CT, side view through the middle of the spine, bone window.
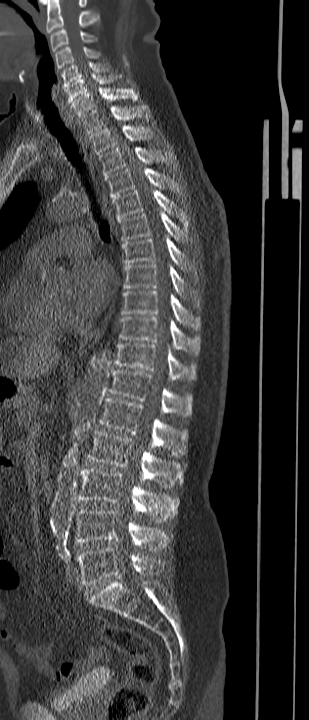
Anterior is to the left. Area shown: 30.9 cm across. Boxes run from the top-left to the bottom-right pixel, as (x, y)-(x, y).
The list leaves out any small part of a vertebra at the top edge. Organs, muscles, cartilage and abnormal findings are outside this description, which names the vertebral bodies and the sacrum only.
[{"structure": "C2", "location": "(46, 0)-(63, 32) (cut by the top edge)"}, {"structure": "C3", "location": "(50, 33)-(67, 48)"}, {"structure": "C4", "location": "(56, 49)-(72, 66)"}, {"structure": "C5", "location": "(64, 66)-(78, 81)"}, {"structure": "C6", "location": "(66, 82)-(83, 97)"}, {"structure": "C7", "location": "(72, 94)-(92, 114)"}, {"structure": "T1", "location": "(82, 112)-(102, 130)"}, {"structure": "T2", "location": "(91, 130)-(112, 151)"}, {"structure": "T3", "location": "(101, 150)-(124, 170)"}, {"structure": "T4", "location": "(109, 171)-(132, 194)"}, {"structure": "T5", "location": "(115, 193)-(141, 215)"}, {"structure": "T6", "location": "(121, 216)-(149, 238)"}, {"structure": "T7", "location": "(124, 239)-(154, 262)"}, {"structure": "T8", "location": "(125, 265)-(156, 287)"}, {"structure": "T9", "location": "(124, 292)-(156, 313)"}, {"structure": "T10", "location": "(122, 317)-(156, 339)"}, {"structure": "T11", "location": "(118, 345)-(154, 367)"}, {"structure": "T12", "location": "(112, 371)-(150, 398)"}, {"structure": "L1", "location": "(103, 399)-(141, 431)"}, {"structure": "L2", "location": "(91, 432)-(131, 466)"}, {"structure": "L3", "location": "(80, 469)-(121, 501)"}, {"structure": "L4", "location": "(76, 511)-(114, 543)"}, {"structure": "L5", "location": "(79, 549)-(117, 583)"}, {"structure": "sacrum and coccyx", "location": "(89, 582)-(183, 710)"}]